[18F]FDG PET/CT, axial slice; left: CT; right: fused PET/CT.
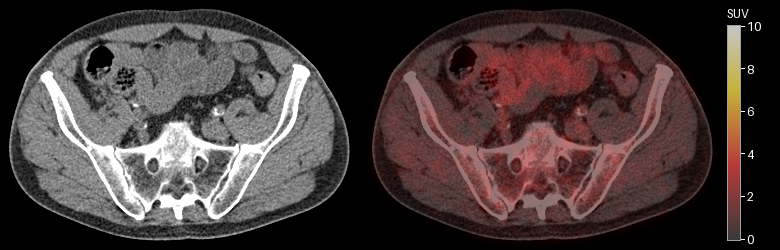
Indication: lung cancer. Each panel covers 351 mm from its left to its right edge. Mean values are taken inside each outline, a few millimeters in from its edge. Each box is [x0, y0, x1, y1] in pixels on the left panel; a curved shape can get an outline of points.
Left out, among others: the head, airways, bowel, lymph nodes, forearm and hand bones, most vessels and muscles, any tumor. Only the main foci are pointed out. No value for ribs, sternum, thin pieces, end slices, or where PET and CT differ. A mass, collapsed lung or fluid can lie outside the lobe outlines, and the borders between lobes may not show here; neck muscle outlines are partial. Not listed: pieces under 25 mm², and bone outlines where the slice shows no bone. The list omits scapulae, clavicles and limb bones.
Pelvis.
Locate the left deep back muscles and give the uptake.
At [186, 206, 205, 222]; SUVmean 0.8.
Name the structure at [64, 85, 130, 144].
Right iliopsoas, SUVmean 0.8.
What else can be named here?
Right hip bone: outline 46,71 53,74 51,76 67,100 76,124 98,145 113,148 114,159 122,169 134,207 142,214 139,219 128,215 114,201 88,152 75,144 61,128 51,94 41,79 41,74; SUVmean 1.4
Left iliopsoas: [223, 74, 290, 142]; SUVmean 0.8
Right iliac vein: [132, 109, 142, 128]
Left iliac artery: [214, 106, 224, 114]
Right gluteus maximus: outline 38,171 53,172 110,203 122,214 124,222 111,221 54,198 38,184 35,176; SUVmean 0.8
Left gluteus minimus: outline 306,85 310,91 310,101 304,122 288,141 277,147 277,143 294,124 300,95
Left gluteus maximus: outline 303,174 313,177 313,185 301,198 247,218 235,218 235,211 249,199 281,189; SUVmean 0.6
Left gluteus medius: outline 315,94 321,95 330,112 327,153 321,159 275,179 261,190 249,191 252,180 263,165 302,130 308,121 309,102; SUVmean 0.9
Right iliac artery: [131, 99, 140, 107]
Right gluteus minimus: outline 41,89 47,92 60,128 82,153 58,141 44,124 37,96; SUVmean 0.8
Right deep back muscles: [149, 208, 173, 224]; SUVmean 0.7
Left hip bone: outline 294,65 305,66 308,76 297,100 296,116 290,130 268,149 236,204 219,218 212,218 208,208 228,181 240,146 261,142 277,127 291,88; SUVmean 1.5
Right gluteus medius: outline 31,100 39,108 40,118 51,136 93,169 100,190 92,190 65,171 43,167 29,158 21,139 20,115 23,106; SUVmean 1.1
Left iliac vein: [203, 120, 228, 139]; SUVmean 1.7
Sacrum: [115, 123, 237, 219]; SUVmean 1.5